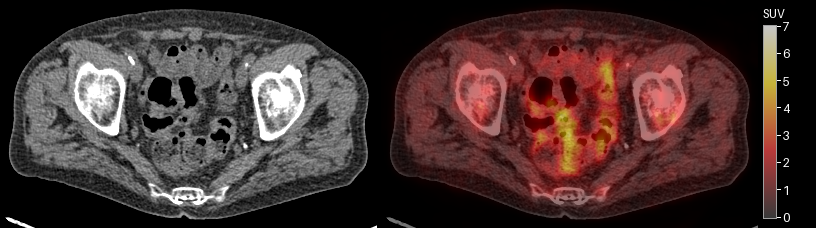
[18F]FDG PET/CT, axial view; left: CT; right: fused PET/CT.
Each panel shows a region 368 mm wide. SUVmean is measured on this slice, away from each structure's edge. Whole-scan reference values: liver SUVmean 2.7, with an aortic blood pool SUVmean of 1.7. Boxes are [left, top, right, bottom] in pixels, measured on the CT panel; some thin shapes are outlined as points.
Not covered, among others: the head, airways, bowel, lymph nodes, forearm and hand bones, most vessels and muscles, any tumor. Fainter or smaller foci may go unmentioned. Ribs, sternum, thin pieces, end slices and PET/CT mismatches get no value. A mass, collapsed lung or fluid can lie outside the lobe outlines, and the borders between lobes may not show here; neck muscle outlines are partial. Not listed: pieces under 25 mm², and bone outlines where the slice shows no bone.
Pelvic level.
Outlined structures:
- Left external iliac or femoral artery: [244, 53, 254, 65]
- Right external iliac or femoral artery: [126, 50, 136, 62]
- Left external iliac or femoral vein: [235, 63, 246, 87]
- Right external iliac or femoral vein: [130, 60, 142, 81]
- Left gluteus maximus: outline 343,137 346,156 339,167 287,179 254,195 235,195 247,180 283,154 305,151; SUVmean 0.9
- Right gluteus maximus: outline 33,137 44,142 72,143 99,151 134,174 143,183 145,192 133,192 120,182 97,173 40,161 30,147; SUVmean 0.8
- Left gluteus medius: outline 335,76 343,77 353,94 342,138 319,146 308,142 287,146 287,140 302,136 324,115; SUVmean 1.0
- Right gluteus medius: [26, 77, 65, 141]; SUVmean 1.1
- Left gluteus minimus: outline 317,68 326,74 323,101 302,129 289,133 303,112 312,85 312,71; SUVmean 1.0
- Right gluteus minimus: outline 56,71 62,76 63,87 75,107 88,120 88,125 70,118 53,101 49,86; SUVmean 1.0
- Left iliopsoas: [252, 45, 309, 72]; SUVmean 1.4
- Right iliopsoas: [70, 40, 126, 72]; SUVmean 1.4
- Left ilium and acetabulum: [252, 65, 303, 139]; SUVmean 1.9
- Right ilium and acetabulum: [75, 62, 125, 135]; SUVmean 1.8
- Sacrum: [149, 183, 226, 204]; SUVmean 1.1
Further areas of uptake in the abdomen or pelvis: [175, 110, 194, 170] and [221, 65, 230, 84]; highest among them: peak SUV 5.5 in this picture.